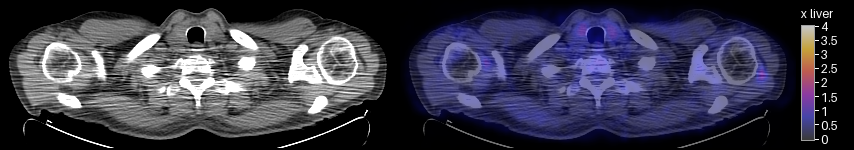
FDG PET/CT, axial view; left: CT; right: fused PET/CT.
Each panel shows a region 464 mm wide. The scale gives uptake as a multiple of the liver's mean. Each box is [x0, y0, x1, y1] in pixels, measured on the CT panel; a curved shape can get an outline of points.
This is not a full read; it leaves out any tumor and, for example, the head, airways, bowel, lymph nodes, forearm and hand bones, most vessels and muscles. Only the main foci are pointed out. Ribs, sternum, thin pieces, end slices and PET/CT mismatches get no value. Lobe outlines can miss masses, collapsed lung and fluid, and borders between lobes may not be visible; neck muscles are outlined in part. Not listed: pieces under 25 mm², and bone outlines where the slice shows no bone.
Level of the thoracic inlet.
The left thyroid lobe is at [197, 22, 213, 40]. The right thyroid lobe is at [177, 23, 192, 40]. The left deep back muscles are at [203, 89, 226, 114], mean uptake 0.4 times the liver's. Right deep back muscles [169, 90, 192, 112]: mean uptake 0.4 times the liver's. The left clavicle is at [232, 30, 257, 50]. Right clavicle: outline 151,35 156,36 156,40 134,59 130,60 129,54 134,48. Left humerus [317, 37, 357, 83]: mean uptake 0.2 times the liver's. Right humerus [42, 43, 80, 83]: mean uptake 0.3 times the liver's. Left scapula [289, 46, 325, 83] and [310, 96, 327, 112]: mean uptake 0.6 times the liver's. Right scapula at outline 94,52 101,60 106,73 106,81 90,79 77,82 75,79 78,74 90,72 98,66 and [58, 93, 79, 107]. Vertebrae (parts of two levels), [182, 56, 210, 74] and [204, 78, 213, 82] and [180, 79, 187, 81] and outline 180,82 188,82 193,86 199,86 203,83 213,83 202,91 199,96 199,106 197,106 194,95 188,88 181,85 and [215, 82, 227, 93] and [167, 85, 178, 94], mean uptake 0.9 times the liver's. Right ribs at [142, 66, 159, 76] and [157, 83, 169, 92]. Left ribs at [238, 54, 256, 70] and [219, 78, 244, 91].